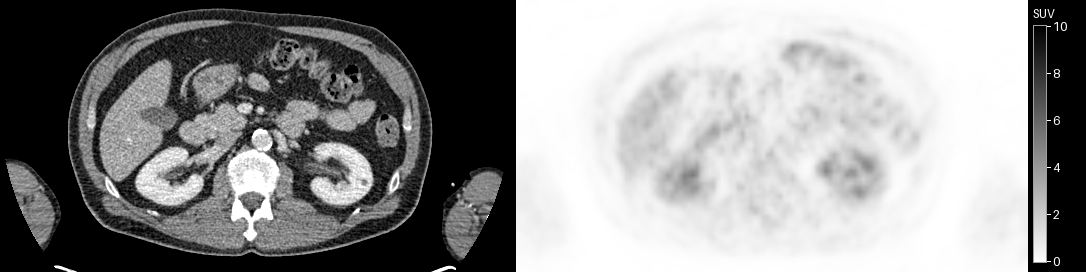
18F-FDG PET/CT, transverse slice; CT on the left, PET in inverted gray scale on the right.
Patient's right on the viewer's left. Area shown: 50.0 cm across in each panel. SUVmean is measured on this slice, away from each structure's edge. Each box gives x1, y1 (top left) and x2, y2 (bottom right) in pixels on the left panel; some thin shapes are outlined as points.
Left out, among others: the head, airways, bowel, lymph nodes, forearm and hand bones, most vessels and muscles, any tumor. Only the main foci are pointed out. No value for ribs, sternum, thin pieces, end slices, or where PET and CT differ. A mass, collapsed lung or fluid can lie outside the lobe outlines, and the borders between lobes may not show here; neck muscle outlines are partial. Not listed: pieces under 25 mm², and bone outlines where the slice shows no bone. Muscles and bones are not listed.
The slice passes through the abdomen.
Gallbladder, x1=140 y1=106 x2=176 y2=128, mean SUV 1.2, below the liver. Left kidney x1=311 y1=143 x2=373 y2=204: mean SUV 2.6, above the liver. Right kidney, x1=135 y1=146 x2=202 y2=205, mean SUV 2.5, above the liver. Liver, x1=100 y1=60 x2=171 y2=181, mean SUV 1.9. Pancreas x1=200 y1=103 x2=247 y2=136: mean SUV 2.0, similar to the liver. The stomach with its contents is at x1=194 y1=65 x2=236 y2=97, mean SUV 1.6, below the liver. The aorta is at x1=252 y1=129 x2=271 y2=148, mean SUV 1.3, below the liver. IVC: x1=217 y1=132 x2=239 y2=145.
Increased uptake in or close to the left kidney lies at x1=308 y1=166 x2=313 y2=173 and x1=346 y1=160 x2=355 y2=169; highest among them: SUV up to 4.6 here. Increased uptake in or close to the right kidney lies at x1=166 y1=169 x2=180 y2=184; SUV up to 5.1 here.